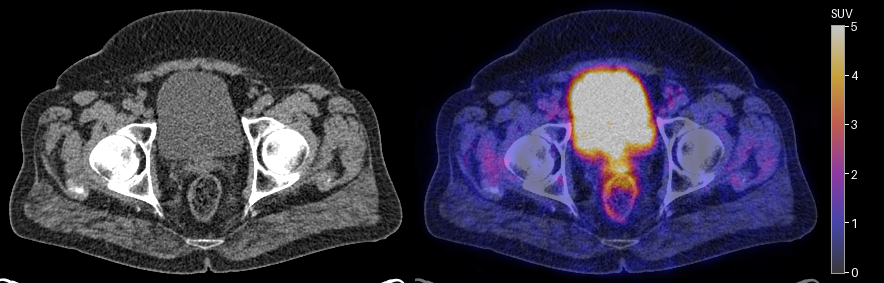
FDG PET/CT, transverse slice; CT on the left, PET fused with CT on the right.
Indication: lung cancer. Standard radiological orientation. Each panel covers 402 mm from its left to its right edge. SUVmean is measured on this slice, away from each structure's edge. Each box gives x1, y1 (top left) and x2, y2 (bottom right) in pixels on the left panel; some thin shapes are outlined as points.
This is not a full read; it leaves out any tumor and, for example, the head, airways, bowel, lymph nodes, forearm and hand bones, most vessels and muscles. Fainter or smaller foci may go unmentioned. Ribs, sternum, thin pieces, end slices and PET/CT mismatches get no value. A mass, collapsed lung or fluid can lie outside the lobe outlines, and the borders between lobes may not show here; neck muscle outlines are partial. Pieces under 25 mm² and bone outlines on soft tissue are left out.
Pelvis.
Outlined structures:
Urinary bladder: x1=158 y1=73 x2=241 y2=159; peak above SUV 5, the top of the scale
Left external iliac or femoral artery: x1=261 y1=94 x2=273 y2=104
Right external iliac or femoral artery: x1=123 y1=99 x2=133 y2=109
Left external iliac or femoral vein: x1=252 y1=100 x2=263 y2=113
Right external iliac or femoral vein: x1=132 y1=102 x2=143 y2=115
Left gluteus maximus: outline 364,179 373,185 376,203 370,219 307,233 256,255 237,258 227,252 230,240 250,222 326,199; SUVmean 0.7
Right gluteus maximus: x1=32 y1=194 x2=177 y2=256; SUVmean 0.6
Left gluteus medius: x1=331 y1=176 x2=346 y2=187
Right gluteus medius: x1=41 y1=143 x2=71 y2=192; SUVmean 1.1
Left gluteus minimus: x1=317 y1=131 x2=333 y2=167
Right gluteus minimus: x1=66 y1=159 x2=77 y2=179
Left iliopsoas: x1=269 y1=94 x2=313 y2=121; SUVmean 0.8
Right iliopsoas: x1=90 y1=102 x2=125 y2=125; SUVmean 0.9
Left hip bone around the acetabulum: x1=241 y1=117 x2=297 y2=209; SUVmean 0.6
Right hip bone around the acetabulum: x1=109 y1=122 x2=157 y2=209; SUVmean 0.9
Coccyx or lowest sacrum: x1=194 y1=239 x2=220 y2=247
Left femur: x1=263 y1=128 x2=309 y2=174; SUVmean 0.4
Right femur: x1=89 y1=134 x2=138 y2=182 and x1=70 y1=185 x2=83 y2=194; SUVmean 0.6
On PET there is increased uptake at x1=155 y1=71 x2=238 y2=174, in or next to the urinary bladder (peak above SUV 5, the top of the scale).